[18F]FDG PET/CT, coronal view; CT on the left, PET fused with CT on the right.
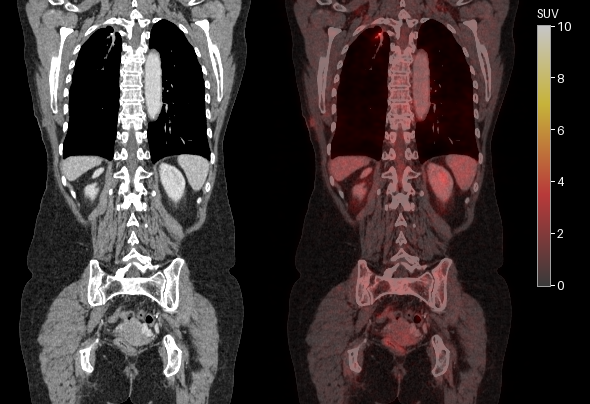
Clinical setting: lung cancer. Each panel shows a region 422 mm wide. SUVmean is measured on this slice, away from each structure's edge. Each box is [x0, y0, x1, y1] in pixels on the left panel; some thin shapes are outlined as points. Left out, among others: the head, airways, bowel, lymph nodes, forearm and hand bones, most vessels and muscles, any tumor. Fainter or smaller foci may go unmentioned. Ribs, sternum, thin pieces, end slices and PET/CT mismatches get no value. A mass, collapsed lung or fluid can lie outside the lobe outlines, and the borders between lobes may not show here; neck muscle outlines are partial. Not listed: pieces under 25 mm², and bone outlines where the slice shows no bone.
The plane lies in the back part of the trunk.
Left kidney [160, 162, 184, 199]: mean SUV 2.5. The right kidney is at [85, 183, 96, 197] and [92, 168, 102, 176]. The liver is at [62, 156, 100, 179], mean SUV 2.0. Lower lobe of the left lung [148, 74, 209, 161]: mean SUV 0.7. Lower lobe of the right lung, [63, 69, 119, 159], mean SUV 0.6. Upper lobe of the left lung [148, 19, 203, 90]: mean SUV 0.5. The upper lobe of the right lung is at [73, 26, 121, 76], mean SUV 0.6. The spleen is at [178, 155, 208, 189], mean SUV 2.1. Aorta [145, 52, 160, 118]: mean SUV 1.5. Left paraspinal muscles, [138, 197, 165, 257] and [137, 0, 152, 15], mean SUV 0.6. Right paraspinal muscles [94, 197, 128, 266] and [114, 0, 131, 17]: mean SUV 0.6. Left gluteus maximus, [183, 295, 217, 403], mean SUV 0.6. The right gluteus maximus is at [42, 282, 85, 403], mean SUV 0.5. Left gluteus medius, [178, 267, 194, 319], mean SUV 0.8. The right gluteus medius is at [78, 267, 88, 297], mean SUV 0.8. The left iliac bone is at [163, 258, 182, 311], mean SUV 1.4. The left pelvic bone is at [163, 335, 180, 376], mean SUV 0.8. Right iliac bone, [87, 260, 102, 305], mean SUV 1.3. The right ischium is at [80, 347, 92, 371], mean SUV 0.9. The sacrum is at [100, 271, 165, 305], mean SUV 1.4. The left clavicle is at [189, 0, 202, 4]. The right clavicle is at [65, 3, 76, 10]. Left scapula, outline 203,17 207,19 209,38 217,47 220,60 220,99 218,99 217,82 211,63 207,37 202,28 196,24 196,21, mean SUV 0.8. Right scapula outline 62,24 72,30 65,37 61,47 56,86 56,111 54,112 51,107 49,71 51,59 57,55 59,50 60,27 and [48, 0, 62, 5]: mean SUV 0.9. Vertebrae (parts of 18 levels) [132, 0, 135, 5] and [130, 9, 141, 18] and [119, 17, 133, 28] and [138, 19, 149, 26] and [127, 29, 130, 38] and [141, 32, 145, 45] and [124, 46, 143, 58] and [122, 59, 141, 73] and [122, 74, 141, 86] and [122, 89, 142, 101] and [120, 102, 143, 115] and [122, 117, 141, 128] and [122, 132, 127, 141] and [136, 132, 141, 141] and [120, 149, 126, 159] and [136, 149, 143, 158] and outline 122,166 125,167 128,175 126,191 124,189 125,179 121,176 113,176 114,173 118,172 122,168 and [134, 166, 151, 189] and [119, 182, 123, 193] and [122, 183, 146, 209] and [109, 190, 111, 193] and [152, 190, 154, 194] and [143, 203, 146, 209] and [117, 205, 119, 208] and [126, 213, 136, 225] and [127, 231, 137, 243] and [123, 248, 146, 263] and [133, 257, 157, 269] and [120, 264, 130, 272]: mean SUV 1.6. Right ribs at [103, 17, 116, 23] and [85, 25, 97, 34] and [120, 30, 125, 35] and [122, 43, 125, 51] and [73, 44, 79, 53] and [121, 56, 123, 62] and [70, 61, 74, 67] and [120, 69, 121, 75] and [66, 74, 69, 81] and [64, 89, 67, 95] and [64, 104, 67, 113] and [118, 114, 120, 121] and [63, 121, 67, 131] and [117, 132, 120, 139] and [59, 143, 62, 154] and [114, 152, 119, 159] and [61, 175, 65, 184] and [71, 190, 74, 196]. Left ribs at [152, 17, 160, 21] and [178, 24, 186, 31] and [145, 31, 149, 38] and [144, 44, 146, 51] and [194, 47, 199, 55] and [201, 65, 205, 73] and [204, 80, 208, 88] and [204, 93, 209, 101] and [205, 108, 209, 118] and [207, 128, 210, 136] and [142, 131, 146, 137] and [144, 151, 149, 158] and [210, 152, 212, 163] and [205, 182, 209, 189] and [197, 197, 199, 202].
A focus of increased uptake lies in the right lung field, in or next to the upper lobe of the right lung, at [108, 32, 113, 37]; SUV up to 3.8 here.